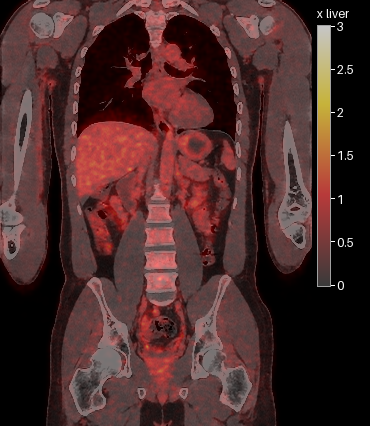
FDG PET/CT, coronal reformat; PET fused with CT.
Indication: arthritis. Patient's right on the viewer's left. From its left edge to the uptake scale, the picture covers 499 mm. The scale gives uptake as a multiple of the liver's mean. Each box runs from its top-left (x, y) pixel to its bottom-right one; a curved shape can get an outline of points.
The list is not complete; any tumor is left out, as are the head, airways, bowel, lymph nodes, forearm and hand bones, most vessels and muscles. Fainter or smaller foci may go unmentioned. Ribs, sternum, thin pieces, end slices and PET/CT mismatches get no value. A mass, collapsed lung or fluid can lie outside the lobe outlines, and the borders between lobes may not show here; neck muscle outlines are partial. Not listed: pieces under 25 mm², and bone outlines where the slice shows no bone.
The plane lies in the middle of the trunk.
[{"structure": "left adrenal", "location": "(175, 164) to (181, 183)"}, {"structure": "liver", "location": "(75, 120) to (144, 201) and (153, 137) to (156, 149)", "uptake": "here 1.0 times the whole liver's mean"}, {"structure": "lower lobe of the left lung", "location": "(206, 117) to (235, 138) and (178, 129) to (184, 131)"}, {"structure": "lower lobe of the right lung", "location": "(77, 82) to (151, 134)", "uptake": "about 0.3 x liver"}, {"structure": "middle lobe of the right lung", "location": "(90, 79) to (131, 90)"}, {"structure": "upper lobe of the left lung", "location": "(164, 14) to (235, 120)", "uptake": "about 0.2 x liver"}, {"structure": "upper lobe of the right lung", "location": "(80, 12) to (148, 81)", "uptake": "about 0.2 x liver"}, {"structure": "pancreas", "location": "(180, 156) to (210, 179)", "uptake": "about 0.7 x liver"}, {"structure": "spleen", "location": "(221, 139) to (234, 168)", "uptake": "about 0.8 x liver"}, {"structure": "stomach with its contents", "location": "(177, 130) to (211, 159)", "uptake": "about 0.7 x liver"}, {"structure": "heart muscle", "location": "outline (190, 91) (203, 96) (212, 109) (213, 118) (206, 125) (197, 126) (196, 128) (182, 128) (174, 125) (171, 121) (171, 115) (174, 111) (176, 118) (182, 122) (199, 122) (205, 118) (204, 106) (198, 100) (186, 98) (181, 101) (183, 95)", "uptake": "about 0.4 x liver"}, {"structure": "left atrium", "location": "(143, 80) to (179, 110)", "uptake": "about 0.8 x liver"}, {"structure": "left ventricle", "location": "(175, 99) to (204, 121)", "uptake": "about 0.6 x liver"}, {"structure": "aorta", "location": "(160, 131) to (174, 181) and (166, 45) to (181, 61)", "uptake": "about 0.8 x liver"}, {"structure": "IVC", "location": "(136, 116) to (154, 203)", "uptake": "about 0.7 x liver"}, {"structure": "pulmonary artery", "location": "(175, 59) to (184, 69) and (132, 72) to (140, 80)"}, {"structure": "left gluteus maximus", "location": "(229, 419) to (241, 425)"}, {"structure": "left gluteus medius", "location": "(222, 284) to (255, 363)", "uptake": "about 0.3 x liver"}, {"structure": "right gluteus medius", "location": "(62, 287) to (93, 373)", "uptake": "about 0.3 x liver"}, {"structure": "left gluteus minimus", "location": "outline (219, 310) (222, 312) (223, 328) (238, 360) (236, 363) (230, 361) (216, 328) (216, 314)", "uptake": "about 0.4 x liver"}, {"structure": "right gluteus minimus", "location": "outline (94, 302) (96, 302) (102, 317) (101, 335) (88, 358) (81, 365) (77, 365) (93, 329)", "uptake": "about 0.5 x liver"}, {"structure": "left iliopsoas muscle", "location": "(172, 206) to (217, 318)", "uptake": "about 0.2 x liver"}, {"structure": "right iliopsoas muscle", "location": "(101, 212) to (144, 320)", "uptake": "about 0.2 x liver"}, {"structure": "left iliac bone and acetabulum", "location": "outline (224, 274) (228, 274) (230, 280) (223, 291) (215, 315) (215, 330) (221, 341) (221, 350) (208, 355) (204, 360) (209, 374) (194, 380) (191, 374) (193, 346) (196, 339) (194, 325) (196, 324) (196, 319) (204, 315) (213, 303) (220, 277)", "uptake": "about 0.2 x liver"}, {"structure": "left ischiopubic ramus and ischium", "location": "(179, 386) to (187, 398)"}, {"structure": "right iliac bone and acetabulum", "location": "outline (93, 276) (98, 277) (101, 282) (104, 299) (112, 313) (119, 321) (125, 322) (130, 369) (130, 375) (127, 378) (125, 375) (117, 375) (123, 368) (122, 360) (111, 351) (100, 350) (97, 345) (103, 335) (104, 320) (97, 297) (87, 284) (87, 281)", "uptake": "about 0.3 x liver"}, {"structure": "right ischiopubic ramus and ischium", "location": "(136, 387) to (145, 398)"}, {"structure": "sacrum", "location": "(149, 299) to (173, 304)"}, {"structure": "left femur", "location": "(203, 350) to (251, 410)", "uptake": "about 0.1 x liver"}, {"structure": "right femur", "location": "(68, 349) to (120, 415)", "uptake": "about 0.1 x liver"}, {"structure": "left humerus", "location": "(278, 122) to (310, 228) and (260, 15) to (273, 33)", "uptake": "about 0.1 x liver"}, {"structure": "right humerus", "location": "outline (26, 90) (29, 90) (29, 100) (31, 101) (29, 106) (31, 107) (29, 110) (31, 111) (29, 112) (29, 131) (22, 168) (20, 169) (20, 178) (17, 184) (17, 193) (15, 194) (15, 210) (20, 212) (25, 217) (25, 220) (23, 224) (4, 225) (1, 221) (0, 223) (0, 204) (9, 196) (12, 190) (16, 122) (18, 121) (18, 112) and (30, 10) to (52, 36)", "uptake": "about 0.1 x liver"}, {"structure": "left scapula", "location": "(236, 14) to (260, 36) and (258, 0) to (274, 5)", "uptake": "about 0.4 x liver"}, {"structure": "right scapula", "location": "(51, 11) to (72, 36) and (34, 0) to (48, 8)", "uptake": "about 0.3 x liver"}, {"structure": "vertebrae (parts of 9 levels)", "location": "(133, 0) to (150, 4) and (161, 0) to (179, 5) and (145, 11) to (165, 26) and (147, 29) to (162, 40) and (152, 41) to (159, 45) and (151, 184) to (165, 198) and (146, 204) to (171, 220) and (145, 226) to (174, 245) and (144, 251) to (176, 268) and (144, 272) to (177, 291)", "uptake": "about 0.7 x liver"}, {"structure": "right ribs", "location": "(116, 1) to (132, 14) and (135, 11) to (144, 18) and (92, 25) to (103, 34) and (80, 46) to (86, 56) and (76, 66) to (81, 75) and (74, 82) to (78, 93) and (73, 101) to (76, 114) and (72, 122) to (76, 135) and (71, 146) to (74, 159) and (71, 175) to (74, 185) and (77, 205) to (79, 213)"}, {"structure": "left ribs", "location": "(180, 1) to (196, 14) and (166, 11) to (176, 18) and (210, 25) to (218, 34) and (224, 47) to (229, 56) and (230, 66) to (235, 75) and (233, 84) to (237, 94) and (237, 102) to (241, 114) and (236, 120) to (240, 134) and (235, 142) to (239, 156) and (237, 167) to (240, 179) and (232, 197) to (235, 208)"}]